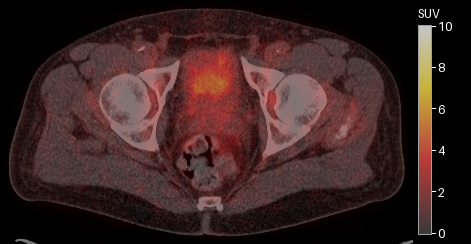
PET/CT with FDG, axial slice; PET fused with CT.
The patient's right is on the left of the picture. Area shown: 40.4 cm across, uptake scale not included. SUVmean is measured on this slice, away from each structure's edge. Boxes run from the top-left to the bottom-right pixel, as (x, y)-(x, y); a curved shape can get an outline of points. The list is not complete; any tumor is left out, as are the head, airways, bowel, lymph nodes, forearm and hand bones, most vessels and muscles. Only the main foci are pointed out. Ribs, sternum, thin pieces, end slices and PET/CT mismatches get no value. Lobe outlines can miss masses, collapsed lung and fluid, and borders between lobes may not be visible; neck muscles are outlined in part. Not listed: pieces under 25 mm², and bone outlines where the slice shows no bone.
Pelvic level.
Urinary bladder (180, 48)-(240, 110): peak SUV 5.5 in this picture. The left femoral artery is at (276, 41)-(289, 52). Right femoral artery: (133, 40)-(144, 51). Left femoral vein: (264, 44)-(277, 60). The right femoral vein is at (144, 44)-(157, 59). Left gluteus maximus, (232, 143)-(366, 211), SUVmean about 0.7. The right gluteus maximus is at (39, 143)-(186, 211), SUVmean about 0.6. Left gluteus medius at (338, 138)-(352, 145). Right gluteus medius, (44, 90)-(87, 149), SUVmean about 0.8. Right gluteus minimus: outline (78, 106) (83, 106) (90, 119) (106, 129) (112, 139) (104, 139) (88, 131) (76, 115). Left iliopsoas (278, 44)-(329, 71): SUVmean about 0.7. The right iliopsoas is at (90, 44)-(140, 66), SUVmean about 0.8. Left hip bone around the acetabulum outline (241, 56) (253, 66) (283, 73) (280, 85) (267, 93) (267, 103) (285, 120) (309, 127) (300, 139) (266, 157) (262, 155) (267, 146) (264, 110) (258, 92) (245, 77): SUVmean about 1.3. Right ilium, acetabulum and superior pubic ramus (113, 61)-(178, 151): SUVmean about 1.4. Coccyx or lowest sacrum at (198, 197)-(221, 209). Left femur (274, 74)-(327, 126) and (334, 115)-(351, 139): SUVmean about 0.8. Right femur, (99, 73)-(150, 125), SUVmean about 0.8.
Increased uptake in or close to the urinary bladder lies at (192, 71)-(228, 95) and (219, 58)-(222, 65); brightest of these: peak SUV 5.4 in this picture.